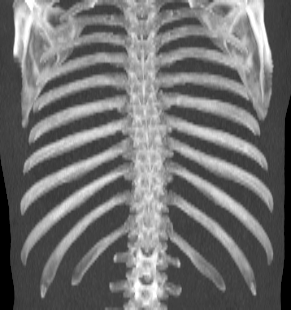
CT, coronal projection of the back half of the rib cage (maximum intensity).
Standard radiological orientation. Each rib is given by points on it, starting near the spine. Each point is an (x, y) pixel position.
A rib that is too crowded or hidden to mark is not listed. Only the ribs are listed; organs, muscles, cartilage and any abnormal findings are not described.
Right 2nd rib: (111, 2) (71, 11)
Right 3rd rib: (113, 20) (92, 19)
Left 3rd rib: (171, 16) (190, 12)
Right 4th rib: (113, 39) (93, 37)
Left 4th rib: (172, 34) (193, 30)
Right 5th rib: (113, 58) (92, 59) (71, 65)
Left 5th rib: (172, 57) (193, 51) (213, 56)
Right 6th rib: (113, 79) (92, 81) (71, 88)
Left 6th rib: (171, 79) (192, 78) (213, 82)
Right 7th rib: (114, 102) (94, 108) (74, 113)
Left 7th rib: (172, 99) (193, 103) (215, 107)
Right 8th rib: (117, 125) (97, 133) (76, 139)
Left 8th rib: (175, 122) (196, 130) (218, 138)
Right 9th rib: (119, 149) (99, 159) (78, 170)
Left 9th rib: (177, 145) (199, 157) (220, 167)
Right 10th rib: (120, 170) (99, 184) (78, 197)
Left 10th rib: (178, 169) (199, 183) (220, 197)
Right 11th rib: (120, 198) (99, 210) (77, 228)
Left 11th rib: (178, 201) (198, 215) (219, 232)
Right 12th rib: (119, 232) (97, 249) (76, 274)
Left 12th rib: (177, 239) (197, 259) (217, 278)